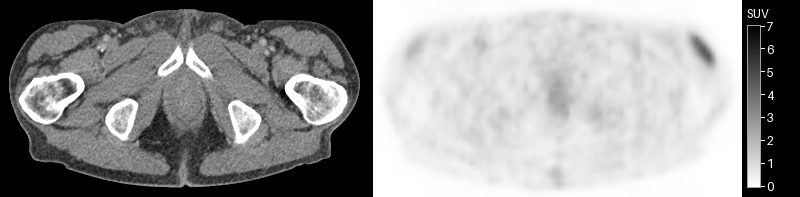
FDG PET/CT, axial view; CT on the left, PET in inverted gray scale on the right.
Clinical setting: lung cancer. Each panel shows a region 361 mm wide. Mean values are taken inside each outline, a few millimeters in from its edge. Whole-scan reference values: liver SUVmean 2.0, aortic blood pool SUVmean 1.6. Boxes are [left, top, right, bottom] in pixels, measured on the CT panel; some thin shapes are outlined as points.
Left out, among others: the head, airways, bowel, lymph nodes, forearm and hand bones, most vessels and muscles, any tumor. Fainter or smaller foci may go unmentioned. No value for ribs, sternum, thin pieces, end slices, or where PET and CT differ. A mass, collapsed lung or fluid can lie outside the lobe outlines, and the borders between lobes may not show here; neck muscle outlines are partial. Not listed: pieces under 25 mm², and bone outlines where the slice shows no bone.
Pelvic level.
Structures:
- Left gluteus maximus: [203, 130, 320, 175]; SUVmean 0.7
- Right gluteus maximus: [46, 128, 165, 173]; SUVmean 0.7
- Left iliopsoas: [275, 56, 300, 73]; SUVmean 0.9
- Right iliopsoas: [66, 48, 97, 70]; SUVmean 0.8
- Left ischium: [227, 101, 260, 143]; SUVmean 1.1
- Left pubic bone: [186, 45, 211, 81]; SUVmean 1.3
- Right ischium: [106, 99, 137, 140]; SUVmean 1.1
- Right pubic bone: [158, 47, 182, 76]; SUVmean 1.3
- Left femur: [285, 74, 346, 124]; SUVmean 0.6
- Right femur: [19, 72, 84, 123]; SUVmean 0.5
There is also increased uptake at [326, 45, 336, 59] (peak SUV 4.6 in this picture), outside the named organs.